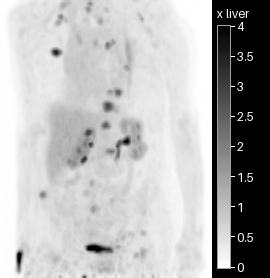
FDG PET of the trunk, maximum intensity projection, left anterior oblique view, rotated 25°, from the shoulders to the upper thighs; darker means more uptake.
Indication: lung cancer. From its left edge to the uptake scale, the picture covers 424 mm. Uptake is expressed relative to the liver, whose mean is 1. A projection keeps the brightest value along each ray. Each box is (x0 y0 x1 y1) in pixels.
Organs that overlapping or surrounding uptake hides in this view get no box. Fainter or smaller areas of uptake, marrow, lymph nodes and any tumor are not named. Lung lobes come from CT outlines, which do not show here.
Liver, (43 103 107 183), projected value about 1.1 x the liver's mean. Left kidney (114 117 150 165): peak above 4 times the liver's mean, the top of the scale. Right kidney, (64 124 98 173), peak uptake 3.4 times the liver's mean. Urinary bladder, (84 242 120 255), peak above 4 times the liver's mean, the top of the scale.
Focal uptake in or next to an elbow, forearm or hand, at (15 249 24 270): peak above 4 times the liver's mean, the top of the scale. Focal uptake in the right lung field, in or next to the right upper lobe, at (50 48 62 58): peak uptake 3.5 times the liver's mean. A focus of increased uptake lies over the spine, at (103 99 114 110); peak uptake 2.9 times the liver's mean. Focal uptake over the spine, at (114 87 123 95): peak uptake 2.5 times the liver's mean. Focal uptake over the spine, at (101 122 109 128): peak uptake 2.5 times the liver's mean. Focal uptake in the left lung field, in or next to the left upper lobe, at (104 39 115 50): peak uptake 2.1 times the liver's mean. At the edge of a vertebra, degenerative change or muscle can take up FDG; infection, inflammation or a tumor can look the same.